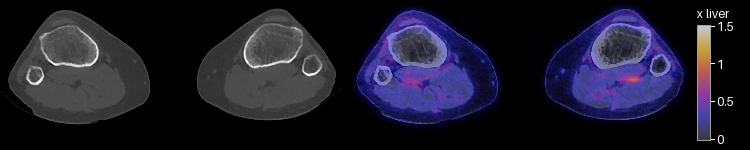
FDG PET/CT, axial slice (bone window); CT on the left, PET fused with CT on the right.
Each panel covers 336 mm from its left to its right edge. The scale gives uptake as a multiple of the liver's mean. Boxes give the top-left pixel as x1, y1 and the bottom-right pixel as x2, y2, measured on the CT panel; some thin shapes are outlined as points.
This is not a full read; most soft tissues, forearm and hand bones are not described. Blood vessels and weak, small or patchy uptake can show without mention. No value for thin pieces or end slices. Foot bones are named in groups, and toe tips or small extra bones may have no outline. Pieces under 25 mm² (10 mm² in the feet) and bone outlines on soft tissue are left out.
Knee region.
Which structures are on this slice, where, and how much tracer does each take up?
| Structure | Location | Uptake |
|---|---|---|
| left fibula | x1=303 y1=54 x2=323 y2=76 | mean uptake 0.1 times the liver's |
| right fibula | x1=26 y1=65 x2=43 y2=85 | mean uptake 0.2 times the liver's |
| left tibia | x1=243 y1=22 x2=303 y2=68 | mean uptake 0.1 times the liver's |
| right tibia | x1=38 y1=25 x2=99 y2=67 | mean uptake 0.1 times the liver's |